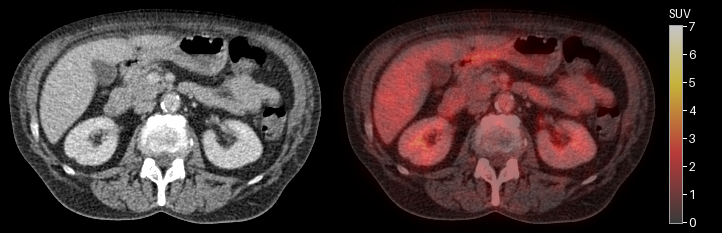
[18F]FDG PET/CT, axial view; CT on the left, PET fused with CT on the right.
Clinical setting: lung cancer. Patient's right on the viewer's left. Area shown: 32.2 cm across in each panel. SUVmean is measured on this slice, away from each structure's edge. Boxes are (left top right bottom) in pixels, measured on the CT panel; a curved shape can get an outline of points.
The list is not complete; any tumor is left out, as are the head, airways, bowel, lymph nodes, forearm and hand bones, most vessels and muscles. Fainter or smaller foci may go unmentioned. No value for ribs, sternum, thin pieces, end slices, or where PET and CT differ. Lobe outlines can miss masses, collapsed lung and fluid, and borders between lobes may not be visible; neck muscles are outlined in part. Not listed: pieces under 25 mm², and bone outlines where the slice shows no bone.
The slice passes through the abdomen.
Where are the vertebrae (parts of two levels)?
At (141 116 186 151) and (139 158 153 177) and (173 159 184 178) and outline 153,167 160,172 162,181 165,180 168,170 173,167 178,173 177,178 168,181 164,186 163,205 158,203 158,184 147,177.
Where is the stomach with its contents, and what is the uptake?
At (132 36 226 73); mean SUV 1.2.
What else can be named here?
Left psoas muscle: (192 139 202 164)
Left kidney: (203 119 262 167); mean SUV 1.7
Right ribs: (32 125 37 135) and (64 165 74 172)
Right kidney: (64 116 117 164); mean SUV 2.0
Liver: outline 141,36 166,36 171,41 157,47 137,44 131,58 114,64 93,58 91,69 96,76 96,86 91,100 52,143 41,124 40,99 47,76 56,62 67,51 87,42 112,38 132,41; mean SUV 1.8
Right psoas muscle: (124 138 134 161)
Pancreas: (127 68 160 98); mean SUV 1.3
Aorta: (161 93 180 110); mean SUV 1.8
Right paraspinal muscles: (95 176 152 209); mean SUV 0.6
Left rib: (249 175 262 183)
IVC: (135 101 154 112)
Left paraspinal muscles: (170 175 226 210); mean SUV 0.5
Gallbladder: (92 59 116 84); mean SUV 1.1